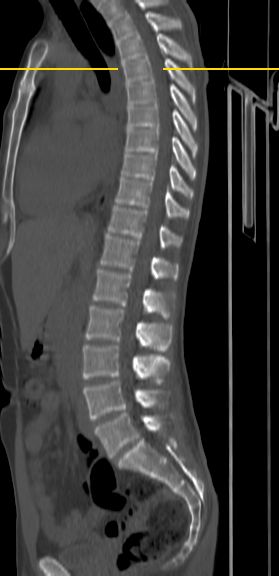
Sagittal CT along the spine; the yellow line, broken over the vertebra, marks the level of the next picture.
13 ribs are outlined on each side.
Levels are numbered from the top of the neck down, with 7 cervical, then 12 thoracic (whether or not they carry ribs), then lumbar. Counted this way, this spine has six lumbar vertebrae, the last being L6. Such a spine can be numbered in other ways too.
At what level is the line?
The line runs through the body of T6.
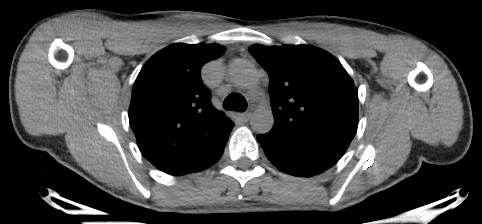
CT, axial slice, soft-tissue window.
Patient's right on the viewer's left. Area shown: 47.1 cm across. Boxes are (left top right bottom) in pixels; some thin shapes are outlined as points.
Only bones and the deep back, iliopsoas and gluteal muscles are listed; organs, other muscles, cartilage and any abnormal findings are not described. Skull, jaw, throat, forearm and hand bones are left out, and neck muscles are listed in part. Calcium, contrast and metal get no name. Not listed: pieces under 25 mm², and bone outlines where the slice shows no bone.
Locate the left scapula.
Outline 362,144 369,144 374,149 371,165 356,170 338,199 332,203 331,199 338,193 360,160 362,153 359,148.
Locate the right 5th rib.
At (131 143 141 162).
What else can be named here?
Left 3rd rib: (340 59 353 75)
Right humerus: (48 39 73 68)
T6 vertebra: (229 128 257 159) and (220 167 264 184)
Left 6th rib: (336 153 351 171)
Right 2nd rib: (175 38 187 43)
Right 6th rib: (151 171 173 184)
Left 4th rib: (358 87 364 103)
Left deep back muscles: (247 177 283 197)
Right 3rd rib: (129 66 139 84)
Right 4th rib: (122 113 128 131)
Right deep back muscles: (202 176 237 197)
Left 2nd rib: (296 38 305 44)
Sternum: (214 28 269 42)
Right scapula: outline 98,122 108,124 113,130 129,169 149,192 147,196 136,185 116,146 100,132
Left 5th rib: (357 120 364 138)
Left humerus: (408 62 432 90)